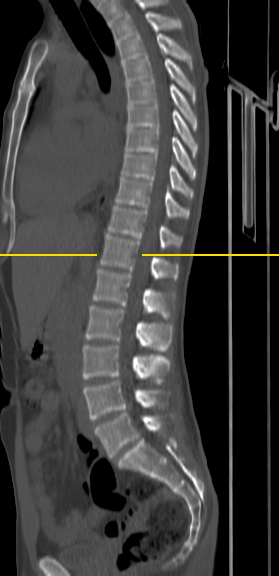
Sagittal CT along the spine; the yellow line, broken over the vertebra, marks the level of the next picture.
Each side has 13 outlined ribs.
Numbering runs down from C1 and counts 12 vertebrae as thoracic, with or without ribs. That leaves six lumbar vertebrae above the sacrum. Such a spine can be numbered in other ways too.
The line runs through the body of L1.
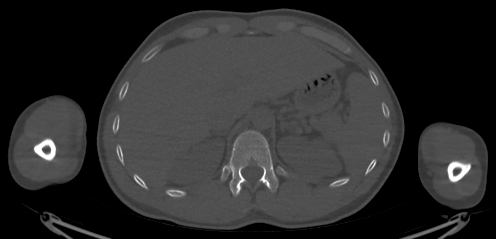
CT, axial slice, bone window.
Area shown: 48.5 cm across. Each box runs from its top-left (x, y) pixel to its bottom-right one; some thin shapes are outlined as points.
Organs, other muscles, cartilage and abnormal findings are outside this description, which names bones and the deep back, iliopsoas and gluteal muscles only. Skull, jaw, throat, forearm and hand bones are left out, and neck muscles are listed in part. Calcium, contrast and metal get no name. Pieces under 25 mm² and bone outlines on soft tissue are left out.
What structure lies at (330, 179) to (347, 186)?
Left 12th rib.
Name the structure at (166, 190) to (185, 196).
Right 12th rib.
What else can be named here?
Left deep back muscles: (259, 182) to (336, 216)
Right 13th rib: (220, 166) to (229, 180)
Left humerus: (447, 160) to (470, 182)
Right 8th rib: (119, 83) to (127, 100)
Left 11th rib: (365, 160) to (375, 173)
Right humerus: (34, 137) to (56, 161)
Right deep back muscles: (178, 187) to (247, 218)
Left 8th rib: (369, 71) to (378, 85)
Right 11th rib: (134, 175) to (146, 188)
Right 7th rib: (142, 47) to (158, 62)
Left 13th rib: (278, 169) to (285, 174)
L1 vertebra: (229, 131) to (277, 195)
Right 10th rib: (116, 146) to (123, 164)
Left 10th rib: (383, 131) to (388, 146)
Left 9th rib: (382, 104) to (388, 117)
Right 9th rib: (113, 116) to (118, 133)